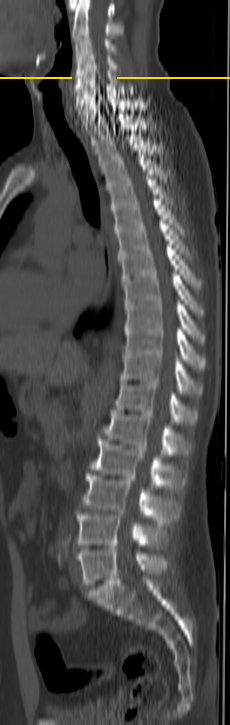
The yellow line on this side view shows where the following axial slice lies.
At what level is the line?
The line crosses the C5 vertebral body.
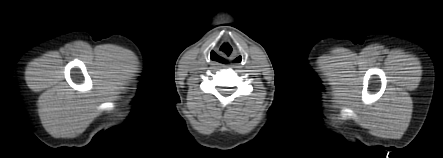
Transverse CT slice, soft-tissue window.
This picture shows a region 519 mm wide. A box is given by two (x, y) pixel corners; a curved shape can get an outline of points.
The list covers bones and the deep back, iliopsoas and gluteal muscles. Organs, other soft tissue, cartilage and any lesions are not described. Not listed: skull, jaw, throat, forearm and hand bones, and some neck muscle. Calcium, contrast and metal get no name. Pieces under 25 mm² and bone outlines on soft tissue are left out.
The C5 vertebra is at (200, 69)-(251, 105). The left humerus is at (362, 68)-(386, 103). Right humerus: (65, 59)-(91, 91).